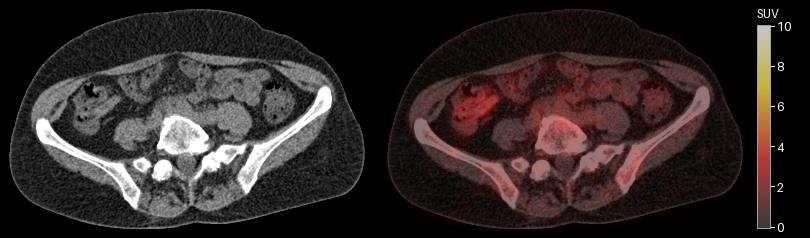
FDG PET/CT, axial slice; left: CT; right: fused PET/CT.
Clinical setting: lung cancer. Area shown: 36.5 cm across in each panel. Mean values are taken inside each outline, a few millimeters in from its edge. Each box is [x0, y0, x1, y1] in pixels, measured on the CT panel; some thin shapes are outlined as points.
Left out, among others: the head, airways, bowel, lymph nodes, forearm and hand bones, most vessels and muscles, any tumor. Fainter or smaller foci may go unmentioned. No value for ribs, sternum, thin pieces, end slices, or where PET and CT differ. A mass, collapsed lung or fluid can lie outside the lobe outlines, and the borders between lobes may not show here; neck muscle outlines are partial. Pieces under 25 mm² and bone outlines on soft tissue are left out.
Level of the iliac crests.
Anatomy and uptake:
- Left iliac artery: [179, 103, 215, 122]
- Right iliac artery: [151, 103, 161, 114]
- Left iliac vein: outline 178,104 184,109 206,118 210,123 201,125 189,117 167,114 168,107 175,107
- Right common iliac vein: [145, 112, 161, 129]
- Left deep back muscles: [198, 177, 237, 208]; SUVmean about 0.7
- Right deep back muscles: [144, 181, 186, 216]; SUVmean about 0.7
- Left gluteus medius: outline 321,115 324,117 323,128 306,148 278,168 262,173 262,164 284,141; SUVmean about 0.8
- Right gluteus medius: outline 47,146 98,167 115,181 117,188 51,159 45,152; SUVmean about 0.6
- Left psoas: [216, 103, 249, 134]; SUVmean about 1.1
- Left iliacus: [258, 127, 283, 140]
- Right psoas: [115, 120, 146, 146]; SUVmean about 0.7
- Left ilium: outline 322,86 331,90 329,108 264,158 257,179 245,194 238,175 255,144 266,143 294,126 312,108; SUVmean about 1.6
- Right ilium: outline 42,117 62,140 76,149 108,163 120,163 140,190 137,208 125,199 115,178 100,166 42,142 36,131 36,121; SUVmean about 1.4
- Sacrum: outline 222,144 246,144 246,148 227,163 205,166 197,179 188,182 198,174 208,153 214,152 and [133, 158, 150, 173] and [155, 160, 170, 173] and [188, 144, 207, 154]; SUVmean about 1.3
- Vertebra: [158, 117, 207, 154] and [208, 166, 215, 171] and [159, 170, 169, 179]; SUVmean about 1.9